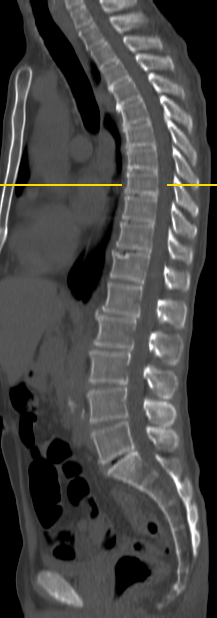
The yellow line on this side view shows where the following axial slice lies.
The slice is at T9.
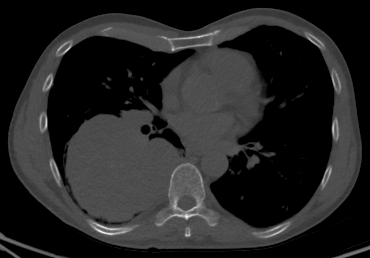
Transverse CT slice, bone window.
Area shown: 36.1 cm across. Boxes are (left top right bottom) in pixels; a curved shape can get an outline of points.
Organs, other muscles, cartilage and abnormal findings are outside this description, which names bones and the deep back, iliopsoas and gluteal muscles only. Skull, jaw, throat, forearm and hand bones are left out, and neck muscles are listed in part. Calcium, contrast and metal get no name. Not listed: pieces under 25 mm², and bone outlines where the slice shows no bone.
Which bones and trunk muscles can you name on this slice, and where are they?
The part of T8 is at (185 227 189 236). T9: (155 164 218 226). Left rib 5: (306 34 324 49). Left rib 6 at (331 70 340 94). Left rib 7 at (332 119 338 141). Left rib 8: (321 167 330 189). Left rib 9 at (252 223 289 237). Right rib 4 at (100 28 110 34). The right rib 5 is at (56 41 71 56). Right rib 6 at (42 75 52 92). The right rib 7 is at (39 113 46 133). The right rib 8 is at (50 159 60 186). Right rib 9: (89 221 137 234). The sternum is at (168 33 213 50). Left paraspinal muscles: (192 219 237 239). The right paraspinal muscles are at (141 219 182 237).